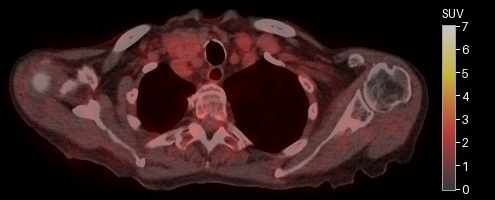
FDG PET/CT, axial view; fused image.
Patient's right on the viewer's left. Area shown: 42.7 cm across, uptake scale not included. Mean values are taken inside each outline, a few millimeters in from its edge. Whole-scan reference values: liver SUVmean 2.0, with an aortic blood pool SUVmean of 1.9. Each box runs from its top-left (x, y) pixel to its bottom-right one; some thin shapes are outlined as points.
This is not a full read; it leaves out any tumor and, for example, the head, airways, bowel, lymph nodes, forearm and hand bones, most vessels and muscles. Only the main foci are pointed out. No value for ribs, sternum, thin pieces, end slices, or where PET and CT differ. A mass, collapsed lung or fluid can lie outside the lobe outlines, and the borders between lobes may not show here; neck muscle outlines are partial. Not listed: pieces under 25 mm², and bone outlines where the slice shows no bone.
The slice passes through the chest.
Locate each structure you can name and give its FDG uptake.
Outlined structures:
Left upper lobe: (224, 60) to (307, 150); SUVmean 0.5, well below the liver
Right upper lobe: (137, 65) to (193, 130); SUVmean 0.5, well below the liver
Left thyroid lobe: (214, 28) to (227, 43)
Right thyroid lobe: (198, 28) to (208, 49)
Left deep back muscles: (213, 146) to (241, 168); SUVmean 1.0
Right deep back muscles: (176, 143) to (203, 165); SUVmean 0.9
Left clavicle: (256, 20) to (295, 37); SUVmean 0.5
Right clavicle: (112, 26) to (147, 53); SUVmean 0.6
Left humerus: (362, 63) to (411, 111); SUVmean 0.3
Right humerus: (32, 71) to (51, 93); SUVmean 0.4
Left scapula: outline (358, 89) (374, 112) (371, 118) (354, 130) (336, 133) (302, 167) (277, 175) (277, 168) (287, 170) (313, 153) (331, 133) and (349, 54) to (362, 66); SUVmean 0.8
Right scapula: outline (91, 100) (102, 107) (100, 116) (103, 123) (144, 159) (142, 167) (136, 164) (127, 148) (112, 141) (106, 130) (72, 111) and (60, 66) to (96, 94) and (37, 60) to (58, 76); SUVmean 0.8
Vertebrae (parts of three levels): (193, 83) to (224, 97) and (196, 98) to (226, 119) and (176, 125) to (241, 150); SUVmean 1.4
Right ribs: (142, 63) to (156, 71) and (128, 89) to (138, 102) and (188, 97) to (193, 107) and (128, 115) to (139, 128) and (148, 130) to (180, 145)
Left ribs: (265, 52) to (284, 65) and (299, 77) to (312, 91) and (308, 103) to (315, 119) and (228, 125) to (251, 145) and (282, 140) to (306, 156)